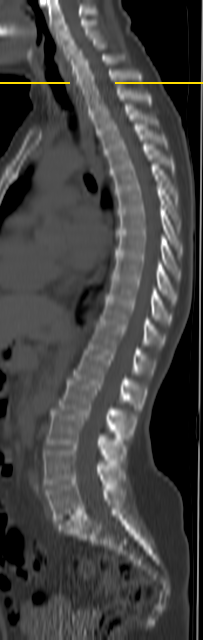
Sagittal CT along the spine; the yellow line, broken over the vertebra, marks the level of the next picture.
The line crosses the C7 vertebral body.
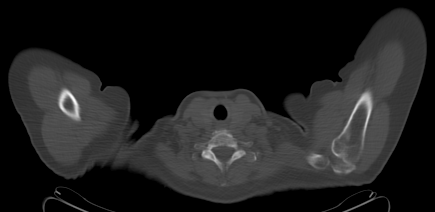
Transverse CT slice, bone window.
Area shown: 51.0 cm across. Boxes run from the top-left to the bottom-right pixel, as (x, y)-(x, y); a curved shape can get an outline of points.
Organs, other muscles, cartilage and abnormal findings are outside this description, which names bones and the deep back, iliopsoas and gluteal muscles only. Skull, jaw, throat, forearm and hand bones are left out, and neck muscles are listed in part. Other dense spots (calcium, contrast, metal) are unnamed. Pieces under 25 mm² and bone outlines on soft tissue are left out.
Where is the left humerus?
At (331, 90)-(373, 163).
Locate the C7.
Outline (215, 132) (226, 132) (236, 140) (251, 142) (249, 146) (236, 148) (226, 145) (212, 147) (211, 151) (223, 164) (222, 170) (214, 161) (203, 157) (201, 149) (195, 148) (195, 144) (206, 143) and (226, 150)-(244, 165).
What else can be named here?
Left clavicle: (309, 154)-(327, 167)
Right humerus: (58, 88)-(80, 121)
Right paraspinal muscles: (194, 160)-(217, 180)
Part of T1: (244, 152)-(255, 161)
Left scapula: (333, 161)-(354, 172)
Left paraspinal muscles: (230, 161)-(250, 181)